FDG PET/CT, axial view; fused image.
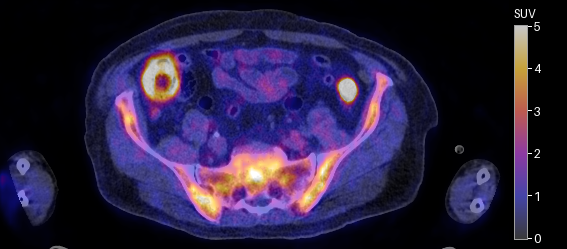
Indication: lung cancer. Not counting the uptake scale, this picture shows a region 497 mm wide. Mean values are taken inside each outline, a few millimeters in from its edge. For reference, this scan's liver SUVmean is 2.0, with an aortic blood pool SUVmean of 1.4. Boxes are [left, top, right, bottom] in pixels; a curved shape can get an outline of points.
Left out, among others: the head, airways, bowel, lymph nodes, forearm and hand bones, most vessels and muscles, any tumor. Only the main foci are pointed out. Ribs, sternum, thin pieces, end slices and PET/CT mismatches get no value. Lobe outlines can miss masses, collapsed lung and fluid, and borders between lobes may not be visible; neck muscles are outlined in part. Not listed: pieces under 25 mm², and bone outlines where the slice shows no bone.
Pelvic level.
| Structure | Location | Uptake |
|---|---|---|
| left iliac artery | [301, 127, 311, 137] | - |
| right iliac artery | [208, 133, 217, 146] | - |
| left iliac vein | [286, 135, 305, 149] | - |
| right iliac vein | [211, 141, 225, 154] | - |
| left paraspinal muscles | [266, 212, 290, 224] | - |
| right paraspinal muscles | [226, 212, 253, 226] | mean SUV 1.2 |
| left gluteus maximus | outline 377,170 387,171 387,181 373,197 345,207 330,217 312,218 315,210 332,196 | mean SUV 0.5 |
| right gluteus maximus | outline 137,185 145,185 177,199 191,208 199,220 183,220 144,200 137,192 | mean SUV 0.7 |
| left gluteus medius | outline 391,101 399,102 405,115 404,130 393,154 332,187 341,165 380,134 | mean SUV 0.9 |
| right gluteus medius | outline 112,127 144,156 173,176 183,194 172,194 118,170 112,163 107,144 107,130 | mean SUV 0.9 |
| left gluteus minimus | [363, 105, 385, 144] | - |
| left iliopsoas muscle | outline 369,93 371,101 367,118 347,143 326,149 309,132 306,119 315,108 327,108 338,127 351,130 | mean SUV 1.4 |
| right iliopsoas muscle | [157, 111, 208, 161] and [141, 122, 145, 134] | mean SUV 1.3 |
| left iliac bone | outline 377,73 388,76 391,84 380,96 376,126 337,164 319,200 308,211 303,211 300,199 317,174 317,156 342,147 360,132 368,118 | mean SUV 3.4 |
| right iliac bone | outline 127,88 133,90 131,97 137,124 146,143 172,161 193,165 194,180 217,205 217,221 200,214 174,171 129,135 123,113 115,103 117,96 | mean SUV 3.1 |
| sacrum | [195, 150, 314, 215] | mean SUV 3.2 |
Further areas of uptake in the abdomen or pelvis: [142, 56, 178, 97] and [338, 78, 356, 101]; brightest of these: peak above the display maximum of SUV 5.